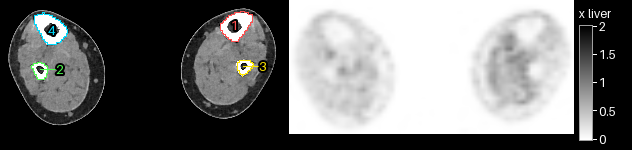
PET/CT with FDG, axial view; CT on the left, PET in inverted gray scale on the right.
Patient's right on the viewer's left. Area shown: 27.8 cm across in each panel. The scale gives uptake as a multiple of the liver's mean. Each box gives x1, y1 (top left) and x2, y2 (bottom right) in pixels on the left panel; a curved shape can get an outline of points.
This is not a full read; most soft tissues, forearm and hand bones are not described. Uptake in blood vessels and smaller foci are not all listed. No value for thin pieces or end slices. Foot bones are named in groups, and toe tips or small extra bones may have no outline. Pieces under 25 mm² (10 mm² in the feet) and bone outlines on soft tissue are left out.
Lower legs.
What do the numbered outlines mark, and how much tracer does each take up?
1: left tibia, mean uptake 0.1 times the liver's
2: right fibula
3: left fibula
4: right tibia, mean uptake 0.1 times the liver's